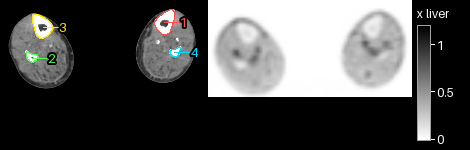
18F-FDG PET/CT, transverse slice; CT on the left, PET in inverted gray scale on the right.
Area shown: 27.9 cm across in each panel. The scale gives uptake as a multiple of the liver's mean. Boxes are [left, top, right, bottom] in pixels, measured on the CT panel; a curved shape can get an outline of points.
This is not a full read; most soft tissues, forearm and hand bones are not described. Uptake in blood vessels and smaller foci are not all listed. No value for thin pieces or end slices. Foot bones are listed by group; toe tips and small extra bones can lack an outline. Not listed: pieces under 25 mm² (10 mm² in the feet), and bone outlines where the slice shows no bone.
Lower legs.
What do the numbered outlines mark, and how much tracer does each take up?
1: left tibia, about 0.2 x liver
2: right fibula
3: right tibia, about 0.2 x liver
4: left fibula